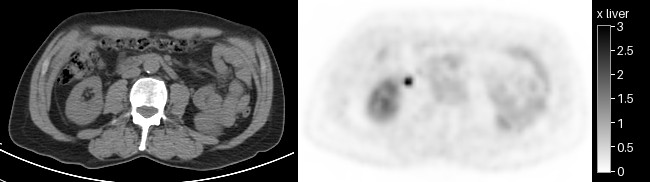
18F-FDG PET/CT, transverse slice; left: CT; right: PET, darker meaning more uptake.
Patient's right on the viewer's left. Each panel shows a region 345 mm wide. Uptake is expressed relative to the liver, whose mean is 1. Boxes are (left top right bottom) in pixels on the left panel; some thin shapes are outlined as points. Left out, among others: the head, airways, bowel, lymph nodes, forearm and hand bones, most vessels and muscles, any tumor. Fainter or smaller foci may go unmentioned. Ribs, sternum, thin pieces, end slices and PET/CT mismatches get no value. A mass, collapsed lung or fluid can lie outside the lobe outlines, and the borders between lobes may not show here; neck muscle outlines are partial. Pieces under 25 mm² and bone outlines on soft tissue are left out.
Abdominal level.
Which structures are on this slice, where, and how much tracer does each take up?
Left kidney: (193 113 219 133). Right kidney, (65 76 103 124), about 1.2 x liver. Aorta: (143 59 159 73). IVC at (123 67 140 76). Left paraspinal muscles (149 127 198 158): about 0.3 x liver. The right paraspinal muscles are at (91 125 139 156), about 0.3 x liver. Left psoas muscle, (170 85 187 116), about 0.3 x liver. The right psoas muscle is at (104 81 126 112), about 0.3 x liver. Vertebra (130 78 166 149): about 0.7 x liver.
There is increased uptake at (107 78 113 84) (peak above the display maximum of 3 x liver).